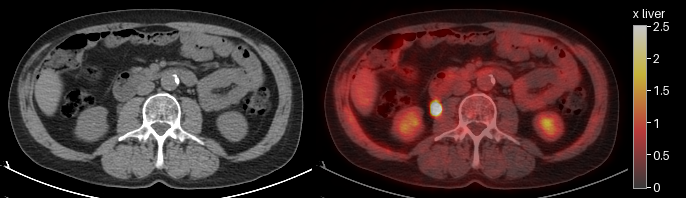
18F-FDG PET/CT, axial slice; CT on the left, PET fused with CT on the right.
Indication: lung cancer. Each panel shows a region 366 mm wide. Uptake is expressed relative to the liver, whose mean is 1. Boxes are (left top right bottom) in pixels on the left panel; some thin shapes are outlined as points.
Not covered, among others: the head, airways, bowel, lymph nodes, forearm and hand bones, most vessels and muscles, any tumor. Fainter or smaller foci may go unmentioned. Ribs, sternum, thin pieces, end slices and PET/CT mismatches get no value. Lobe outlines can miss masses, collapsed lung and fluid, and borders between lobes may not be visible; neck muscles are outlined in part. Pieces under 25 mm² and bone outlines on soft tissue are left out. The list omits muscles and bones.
The slice passes through the abdomen.
Outlined structures:
- Left kidney: (216 111 247 141); mean uptake 1.1 times the liver's
- Right kidney: (75 106 107 140)
- Liver: (34 69 61 114); mean uptake on this slice 0.9 times the whole liver's mean
- Pancreas: (131 67 148 72)
- Aorta: (161 73 178 90); mean uptake 0.6 times the liver's
- Inferior vena cava: (137 81 153 94)
A focus of increased uptake lies over the right psoas, at (115 101 125 115); peak above 2.5 times the liver's mean, the top of the scale.